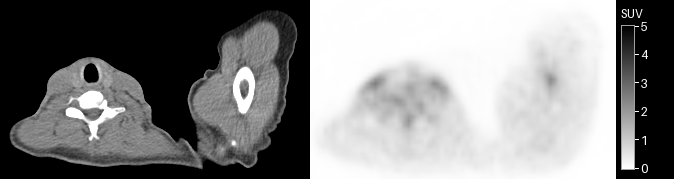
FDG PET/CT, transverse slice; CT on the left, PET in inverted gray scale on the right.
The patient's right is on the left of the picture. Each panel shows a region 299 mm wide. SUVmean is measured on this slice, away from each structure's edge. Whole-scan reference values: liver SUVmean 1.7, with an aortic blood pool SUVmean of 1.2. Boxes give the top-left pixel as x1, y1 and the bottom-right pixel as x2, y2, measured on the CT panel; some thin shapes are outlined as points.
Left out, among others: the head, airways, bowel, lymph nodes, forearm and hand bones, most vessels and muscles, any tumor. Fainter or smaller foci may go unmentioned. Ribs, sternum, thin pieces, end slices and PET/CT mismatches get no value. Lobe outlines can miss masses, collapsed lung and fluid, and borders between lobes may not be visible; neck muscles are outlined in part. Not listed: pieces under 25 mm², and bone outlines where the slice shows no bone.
The slice passes through the lower neck.
[{"structure": "left lobe of the thyroid", "location": "x1=102 y1=76 x2=110 y2=87"}, {"structure": "right lobe of the thyroid", "location": "x1=73 y1=77 x2=81 y2=87"}, {"structure": "left paraspinal muscles (part)", "location": "x1=101 y1=128 x2=120 y2=147", "uptake": "mean SUV 0.6"}, {"structure": "right paraspinal muscles (part)", "location": "x1=63 y1=126 x2=83 y2=142", "uptake": "mean SUV 0.6"}, {"structure": "left humerus", "location": "x1=233 y1=68 x2=254 y2=115", "uptake": "mean SUV 1.2"}, {"structure": "cervical vertebrae (parts of two levels)", "location": "x1=77 y1=92 x2=101 y2=107 and x1=91 y1=101 x2=124 y2=124 and x1=65 y1=108 x2=81 y2=115 and x1=68 y1=115 x2=81 y2=118 and x1=90 y1=125 x2=96 y2=138"}]